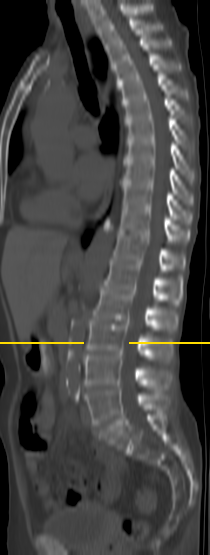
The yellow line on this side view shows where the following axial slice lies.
The line runs through the body of L3.
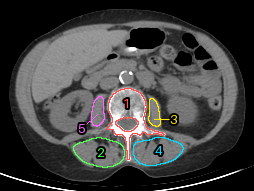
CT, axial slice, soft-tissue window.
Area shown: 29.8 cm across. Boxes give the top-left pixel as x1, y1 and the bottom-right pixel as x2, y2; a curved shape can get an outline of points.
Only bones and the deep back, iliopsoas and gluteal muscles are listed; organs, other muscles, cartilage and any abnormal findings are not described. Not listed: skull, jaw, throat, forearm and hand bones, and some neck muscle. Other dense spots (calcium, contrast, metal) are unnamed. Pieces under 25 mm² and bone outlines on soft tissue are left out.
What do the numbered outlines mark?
1: L3
2: right paraspinal muscles
3: left psoas muscle
4: left paraspinal muscles
5: right psoas muscle